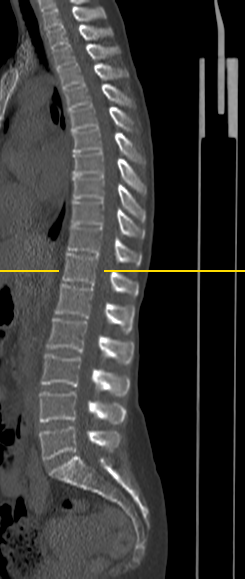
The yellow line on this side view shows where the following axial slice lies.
The line crosses the T12 vertebral body.
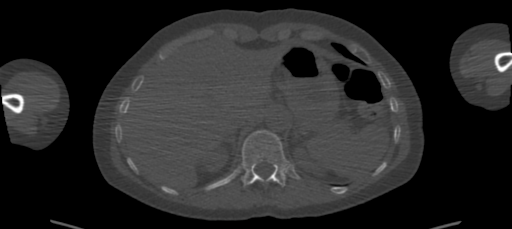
Transverse CT slice, bone window.
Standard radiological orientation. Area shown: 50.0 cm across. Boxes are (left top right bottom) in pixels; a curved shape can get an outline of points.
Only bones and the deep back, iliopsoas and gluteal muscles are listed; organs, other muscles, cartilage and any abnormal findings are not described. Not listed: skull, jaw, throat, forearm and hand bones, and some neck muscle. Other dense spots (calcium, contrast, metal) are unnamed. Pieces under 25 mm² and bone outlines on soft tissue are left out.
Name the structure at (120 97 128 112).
Right 8th rib.
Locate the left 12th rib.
At (286 165 298 178).
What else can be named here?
T12 vertebra: (241 130 287 186)
Right 10th rib: (127 159 137 173)
Right humerus: (2 93 24 113)
Left 9th rib: (394 125 399 143)
Left 10th rib: (372 162 385 175)
Right 12th rib: (208 168 240 189)
Left 11th rib: (331 187 347 193)
Left deep back muscles: (272 182 327 207)
Right 11th rib: (161 187 177 193)
Right 7th rib: (132 76 142 90)
Left 6th rib: (363 53 370 63)
Right deep back muscles: (194 185 262 206)
Right 9th rib: (115 125 120 143)
Left 8th rib: (391 97 397 112)
Left 7th rib: (378 73 390 87)
Left humerus: (494 51 511 72)